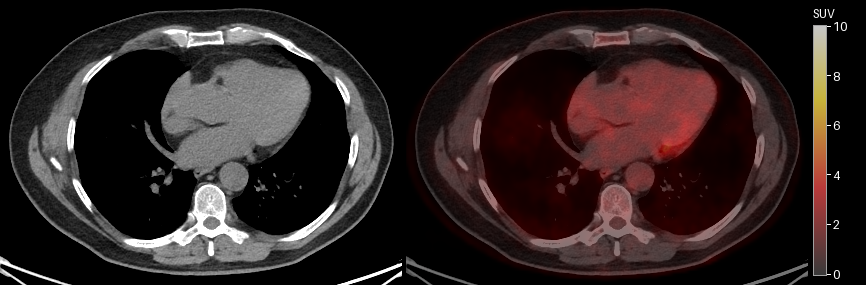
18F-FDG PET/CT, transverse slice; CT on the left, PET fused with CT on the right.
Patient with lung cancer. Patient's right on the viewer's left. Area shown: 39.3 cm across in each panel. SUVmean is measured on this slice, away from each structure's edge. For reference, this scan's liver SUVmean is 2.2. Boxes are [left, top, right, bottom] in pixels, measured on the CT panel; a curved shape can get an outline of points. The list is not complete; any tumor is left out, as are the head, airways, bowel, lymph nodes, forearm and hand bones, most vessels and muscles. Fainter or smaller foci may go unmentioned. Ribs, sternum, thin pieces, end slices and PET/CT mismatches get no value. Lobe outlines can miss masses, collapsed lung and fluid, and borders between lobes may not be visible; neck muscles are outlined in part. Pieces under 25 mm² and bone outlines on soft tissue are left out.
Chest.
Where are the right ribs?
At [82, 57, 108, 84] and [68, 120, 74, 151] and [74, 181, 90, 210] and [189, 213, 193, 222] and outline 179,229 183,230 180,237 166,244 143,247 125,241 126,239 158,239.
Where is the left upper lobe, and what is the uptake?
At [277, 47, 350, 158]; SUVmean 0.5, well below the liver.
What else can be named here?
Left ribs: [286, 42, 312, 61] and [337, 80, 349, 104] and [348, 137, 357, 167] and outline 330,207 333,207 328,216 305,236 287,241 281,239 304,228
Right atrium: [160, 76, 188, 133]; SUVmean 2.1, similar to the liver
Left ventricle: [222, 77, 300, 141]; SUVmean 2.1, similar to the liver
Right deep back muscles: [165, 238, 205, 259]; SUVmean 0.6
Right scapula: [52, 158, 60, 168]
Left deep back muscles: [216, 237, 264, 258]; SUVmean 0.6
Sternum: [187, 31, 223, 46]
Aorta: [185, 87, 219, 121] and [219, 162, 248, 190]; SUVmean 1.7, below the liver
Left lower lobe: [234, 148, 348, 233]; SUVmean 0.8, well below the liver
Right middle lobe: [74, 50, 184, 172]; SUVmean 0.7, well below the liver
Right lower lobe: [80, 153, 196, 238]; SUVmean 0.8, well below the liver
Left atrium: [180, 122, 251, 166]; SUVmean 1.7, below the liver
Right ventricle: [209, 58, 274, 93]; SUVmean 1.6, below the liver
Myocardium: outline 275,69 301,72 309,83 310,96 298,123 284,139 269,147 258,147 254,142 273,135 291,115 300,98 299,82 290,76 272,78 242,104 233,102 230,96 258,76; SUVmean 2.3, similar to the liver
Vertebrae (parts of two levels): [179, 185, 243, 244] and [208, 242, 212, 255]; SUVmean 1.4